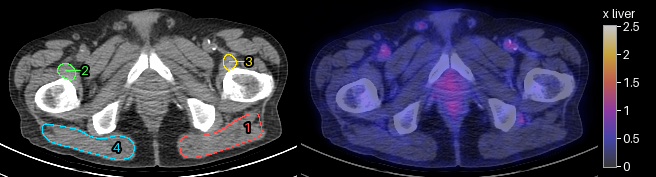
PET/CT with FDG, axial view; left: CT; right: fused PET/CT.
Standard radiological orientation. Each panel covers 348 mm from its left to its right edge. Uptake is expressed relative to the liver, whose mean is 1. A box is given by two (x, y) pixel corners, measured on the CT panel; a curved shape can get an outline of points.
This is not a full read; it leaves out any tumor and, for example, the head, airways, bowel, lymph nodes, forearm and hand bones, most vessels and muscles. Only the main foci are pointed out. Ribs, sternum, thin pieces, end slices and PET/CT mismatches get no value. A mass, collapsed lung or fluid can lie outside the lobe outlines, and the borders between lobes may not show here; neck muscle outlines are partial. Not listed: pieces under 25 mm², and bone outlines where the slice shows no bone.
Pelvis.
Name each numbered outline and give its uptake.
1: left gluteus maximus, mean uptake 0.2 times the liver's
2: right iliopsoas, mean uptake 0.4 times the liver's
3: left iliopsoas
4: right gluteus maximus, mean uptake 0.3 times the liver's
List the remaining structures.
Left ischium: (188, 98)-(214, 131); mean uptake 0.3 times the liver's
Left pubic bone: (149, 51)-(173, 83)
Right ischium: (93, 102)-(117, 134); mean uptake 0.4 times the liver's
Right pubic bone: (126, 54)-(147, 85)
Left femur: (223, 68)-(271, 102); mean uptake 0.3 times the liver's
Right femur: (35, 78)-(77, 113); mean uptake 0.4 times the liver's